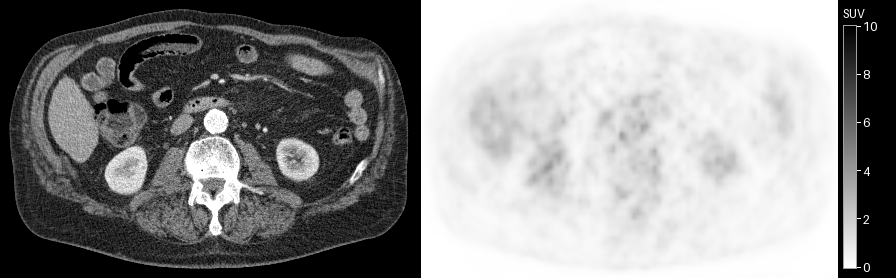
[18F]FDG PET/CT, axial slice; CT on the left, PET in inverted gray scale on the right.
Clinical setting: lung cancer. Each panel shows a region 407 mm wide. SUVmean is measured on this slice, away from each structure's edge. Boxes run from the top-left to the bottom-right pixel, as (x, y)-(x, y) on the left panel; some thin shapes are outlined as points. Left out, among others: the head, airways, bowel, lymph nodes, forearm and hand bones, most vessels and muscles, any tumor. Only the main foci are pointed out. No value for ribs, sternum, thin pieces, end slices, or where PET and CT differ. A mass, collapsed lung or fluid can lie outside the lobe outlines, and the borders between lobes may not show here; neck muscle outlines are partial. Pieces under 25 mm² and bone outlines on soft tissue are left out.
Abdomen.
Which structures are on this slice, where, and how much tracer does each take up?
Structures:
Left kidney: (276, 138)-(318, 180); mean SUV 1.9
Right kidney: (105, 146)-(147, 193); mean SUV 2.4
Liver: (48, 77)-(98, 162); mean SUV 2.0
Aorta: (204, 109)-(227, 133); mean SUV 2.2
IVC: (171, 114)-(192, 134); mean SUV 1.9
Left paraspinal muscles: (224, 197)-(289, 240); mean SUV 0.7
Right paraspinal muscles: (141, 202)-(206, 240); mean SUV 0.6
Left psoas muscle: (239, 143)-(273, 183); mean SUV 0.6
Right psoas muscle: (154, 149)-(181, 191); mean SUV 0.9
Vertebrae (parts of two levels): (185, 137)-(261, 202) and (188, 181)-(201, 203) and outline (222, 191) (229, 195) (230, 200) (216, 211) (216, 220) (221, 228) (220, 233) (213, 234) (210, 230) (213, 212) (204, 203) (197, 202) (196, 198) (201, 192) (206, 192) (213, 201); mean SUV 1.7
Left rib: (351, 160)-(366, 182)